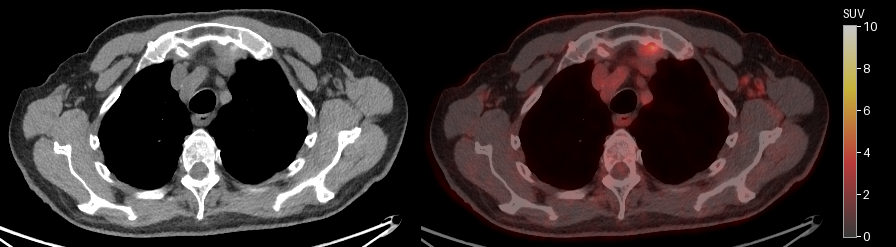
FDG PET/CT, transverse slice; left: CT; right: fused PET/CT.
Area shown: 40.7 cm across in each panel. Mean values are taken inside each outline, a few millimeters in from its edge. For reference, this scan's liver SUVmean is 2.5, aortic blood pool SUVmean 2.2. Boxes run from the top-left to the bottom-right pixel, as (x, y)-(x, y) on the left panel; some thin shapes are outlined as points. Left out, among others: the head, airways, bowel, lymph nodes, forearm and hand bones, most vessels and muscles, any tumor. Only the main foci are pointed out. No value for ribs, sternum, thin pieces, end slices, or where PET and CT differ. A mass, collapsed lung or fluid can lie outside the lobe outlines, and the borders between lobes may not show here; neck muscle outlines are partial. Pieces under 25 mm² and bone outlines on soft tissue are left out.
Chest.
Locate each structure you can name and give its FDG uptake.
Left lower lobe at (228, 169)-(273, 183). Left upper lobe (209, 59)-(307, 171): SUVmean about 0.4, well below the liver. Right upper lobe, (98, 62)-(191, 188), SUVmean about 0.4, well below the liver. Left deep back muscles (207, 185)-(236, 209): SUVmean about 0.8. Right deep back muscles (166, 188)-(195, 211): SUVmean about 1.2. The right clavicle is at (175, 47)-(187, 56). Left scapula, outline (355, 127) (359, 128) (358, 135) (342, 149) (324, 179) (324, 185) (333, 195) (320, 201) (314, 189) (306, 186) (275, 207) (279, 193) (314, 177) (326, 167) (337, 152) (339, 133), SUVmean about 0.8. The right scapula is at outline (55, 143) (70, 146) (73, 170) (95, 194) (114, 204) (130, 207) (134, 217) (130, 218) (122, 209) (108, 206) (101, 206) (93, 212) (82, 210) (79, 205) (89, 199) (89, 193) (71, 172) (67, 157) (54, 150), SUVmean about 0.6. The sternum is at (174, 23)-(240, 47). Vertebrae (parts of two levels), (186, 130)-(214, 146) and (181, 143)-(218, 218), SUVmean about 1.3. Right ribs at (136, 46)-(162, 72) and (100, 89)-(119, 114) and (91, 136)-(98, 149) and (96, 163)-(112, 181) and (138, 192)-(162, 197). Left ribs: (256, 47)-(271, 60) and (298, 92)-(314, 116) and (305, 134)-(315, 146) and (217, 152)-(220, 162) and (287, 160)-(302, 175).